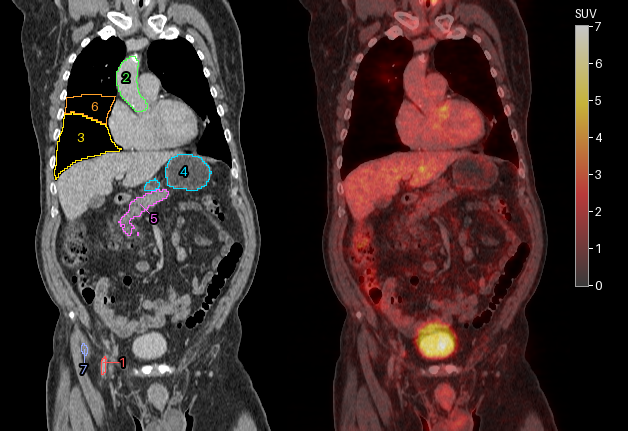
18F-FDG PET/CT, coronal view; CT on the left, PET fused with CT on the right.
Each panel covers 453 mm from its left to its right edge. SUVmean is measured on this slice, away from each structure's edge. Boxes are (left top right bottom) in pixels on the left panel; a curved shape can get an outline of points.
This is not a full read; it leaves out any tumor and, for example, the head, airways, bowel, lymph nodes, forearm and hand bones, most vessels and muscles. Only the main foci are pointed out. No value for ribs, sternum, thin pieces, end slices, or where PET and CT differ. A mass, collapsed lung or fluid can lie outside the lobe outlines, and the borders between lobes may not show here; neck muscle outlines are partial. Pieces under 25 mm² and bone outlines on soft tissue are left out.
The plane lies in the front part of the trunk.
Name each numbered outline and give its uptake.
1: right femoral artery
2: aorta, mean SUV 1.8, below the liver
3: lower lobe of the right lung, mean SUV 0.2, well below the liver
4: stomach with its contents, mean SUV 1.0, below the liver
5: pancreas, mean SUV 1.4, below the liver
6: middle lobe of the right lung, mean SUV 0.4, well below the liver
7: right iliopsoas muscle
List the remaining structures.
Bladder: (135 335 165 355); SUV up to 7.0 here
Gallbladder: (87 195 103 207); mean SUV 1.5, below the liver
Liver: (57 152 176 220); mean SUV 2.5
Lower lobe of the left lung: (197 122 230 166); mean SUV 0.4, well below the liver
Upper lobe of the left lung: (148 39 219 123); mean SUV 0.4, well below the liver
Upper lobe of the right lung: (67 37 124 96); mean SUV 0.7, well below the liver
Heart muscle: (146 97 198 147); mean SUV 2.4, similar to the liver
Right atrium: (107 99 140 147); mean SUV 1.8, below the liver
Left ventricle: (165 105 194 141); mean SUV 2.3, similar to the liver
Right ventricle: (134 114 164 149); mean SUV 1.9, below the liver
Right femoral vein: (109 365 111 370)
Portal or splenic vein: (116 174 122 179)
Pulmonary trunk: (139 73 158 100); mean SUV 1.9, below the liver
Left pubic bone near the pubic tubercle: (158 365 169 372)
Right pubic bone near the pubic tubercle: (142 365 150 372)
Right iliac bone: (69 311 72 318)
Left clavicle: (148 15 165 31); mean SUV 1.4
Right clavicle: (108 11 130 29); mean SUV 1.4
Right ribs: (98 26 114 38) and (82 39 88 46) and (69 54 75 61) and (63 71 69 80) and (60 90 66 100) and (57 109 63 119) and (54 129 59 140) and (50 156 55 168) and (51 184 55 192) and (51 208 53 215)
Left ribs: (165 28 178 38) and (186 36 192 42) and (197 51 203 59) and (203 67 208 76) and (210 88 215 96) and (217 105 223 115) and (224 129 229 141) and (231 159 237 177)
Increased uptake in or close to the bladder lies at (131 324 166 355); peak above the display maximum of SUV 7.